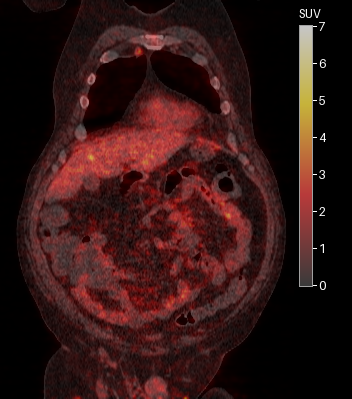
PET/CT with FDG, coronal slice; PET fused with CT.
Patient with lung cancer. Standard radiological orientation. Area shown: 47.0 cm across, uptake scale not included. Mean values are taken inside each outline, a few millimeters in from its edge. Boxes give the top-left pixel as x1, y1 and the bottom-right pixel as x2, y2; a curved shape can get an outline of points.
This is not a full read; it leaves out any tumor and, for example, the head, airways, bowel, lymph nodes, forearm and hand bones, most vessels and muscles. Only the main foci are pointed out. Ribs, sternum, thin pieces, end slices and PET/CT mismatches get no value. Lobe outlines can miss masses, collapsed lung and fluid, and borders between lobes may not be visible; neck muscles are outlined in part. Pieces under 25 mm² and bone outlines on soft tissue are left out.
The plane lies in the front part of the trunk.
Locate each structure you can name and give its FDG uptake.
[{"structure": "gallbladder", "location": "x1=84 y1=174 x2=99 y2=190", "uptake": "mean SUV 1.1"}, {"structure": "liver", "location": "x1=44 y1=129 x2=192 y2=201", "uptake": "mean SUV 2.2"}, {"structure": "middle lobe of the right lung", "location": "x1=84 y1=81 x2=137 y2=132", "uptake": "mean SUV 0.3"}, {"structure": "upper lobe of the left lung", "location": "x1=150 y1=51 x2=220 y2=113", "uptake": "mean SUV 0.3"}, {"structure": "upper lobe of the right lung", "location": "x1=96 y1=56 x2=144 y2=85", "uptake": "mean SUV 0.3"}, {"structure": "stomach with its contents", "location": "x1=189 y1=142 x2=214 y2=162 and x1=138 y1=172 x2=148 y2=181", "uptake": "mean SUV 1.0"}, {"structure": "heart muscle", "location": "x1=186 y1=107 x2=199 y2=123"}, {"structure": "right ventricle", "location": "x1=142 y1=92 x2=193 y2=130", "uptake": "mean SUV 1.8"}, {"structure": "sternum", "location": "x1=143 y1=34 x2=163 y2=50"}, {"structure": "right ribs", "location": "x1=100 y1=52 x2=105 y2=63 and x1=87 y1=73 x2=94 y2=83 and x1=80 y1=96 x2=87 y2=108"}, {"structure": "left ribs", "location": "x1=213 y1=77 x2=219 y2=89 and x1=225 y1=101 x2=228 y2=113"}]